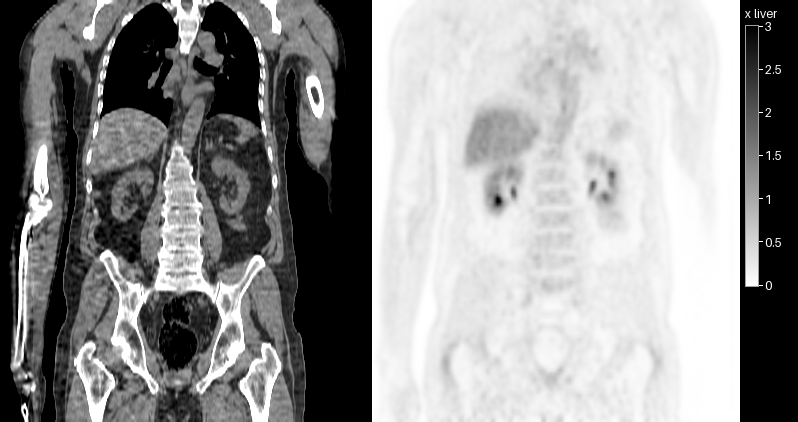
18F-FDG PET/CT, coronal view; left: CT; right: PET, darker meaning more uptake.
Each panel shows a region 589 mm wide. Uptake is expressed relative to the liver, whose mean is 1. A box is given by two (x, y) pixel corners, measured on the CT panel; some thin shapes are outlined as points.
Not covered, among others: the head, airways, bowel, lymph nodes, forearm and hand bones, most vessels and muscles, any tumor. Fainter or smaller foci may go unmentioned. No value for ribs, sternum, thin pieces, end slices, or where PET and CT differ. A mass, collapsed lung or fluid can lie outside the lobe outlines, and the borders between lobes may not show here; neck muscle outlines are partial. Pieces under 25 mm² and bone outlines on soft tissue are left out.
The plane lies in the middle of the trunk.
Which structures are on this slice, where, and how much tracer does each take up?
Left adrenal: (206, 141)-(211, 149). Right adrenal at (150, 153)-(154, 158). Left kidney (211, 156)-(249, 212): about 0.8 x liver. The right kidney is at (111, 169)-(153, 221), about 0.9 x liver. Liver (91, 109)-(166, 174): here 1.0 times the whole liver's mean. Lower lobe of the left lung, (207, 88)-(259, 124), about 0.2 x liver. The lower lobe of the right lung is at (102, 88)-(171, 124), about 0.5 x liver. Middle lobe of the right lung (104, 75)-(147, 96): about 0.3 x liver. Upper lobe of the left lung (202, 3)-(259, 99): about 0.2 x liver. Upper lobe of the right lung (106, 6)-(176, 80): about 0.3 x liver. Pancreas: (229, 147)-(232, 149). Spleen, (221, 116)-(257, 143), about 0.6 x liver. Left atrium at (188, 91)-(193, 93). Aorta, (182, 97)-(204, 149) and (198, 31)-(215, 49), about 0.7 x liver. The portal or splenic vein is at (226, 144)-(231, 146). Pulmonary artery, (205, 53)-(220, 65), about 0.6 x liver. Left gluteus medius, (251, 269)-(282, 349), about 0.2 x liver. Right gluteus medius (73, 263)-(107, 346): about 0.3 x liver. The left gluteus minimus is at (240, 294)-(257, 343), about 0.2 x liver. The right gluteus minimus is at (96, 291)-(118, 343), about 0.3 x liver. Left psoas muscle (200, 188)-(220, 258): about 0.2 x liver. Left iliacus muscle at (224, 269)-(241, 283). The right psoas muscle is at (142, 191)-(160, 262), about 0.2 x liver. Right iliopsoas muscle: (122, 263)-(138, 280). The left iliac bone, acetabulum and ischium are at outline (254, 256) (261, 256) (264, 265) (256, 272) (248, 284) (239, 303) (243, 349) (236, 356) (232, 365) (229, 365) (222, 374) (213, 377) (207, 387) (204, 388) (203, 393) (199, 393) (196, 390) (197, 381) (199, 378) (205, 378) (208, 374) (213, 347) (221, 330) (222, 319) (216, 305) (219, 288) (221, 284) (237, 284) (246, 274) (246, 269), about 0.2 x liver. Right iliac bone, acetabulum and ischium outline (105, 250) (112, 253) (116, 259) (121, 277) (125, 281) (129, 281) (130, 284) (139, 284) (142, 302) (135, 321) (143, 344) (147, 374) (157, 384) (156, 393) (151, 393) (145, 378) (130, 368) (117, 347) (112, 343) (111, 338) (113, 337) (118, 315) (119, 294) (105, 266) (100, 262) (101, 253) (104, 253): about 0.2 x liver. Sacrum (155, 272)-(217, 299) and (143, 288)-(149, 296): about 0.5 x liver. Left femur, (240, 344)-(280, 421), about 0.1 x liver. Right femur (74, 344)-(114, 421) and (114, 347)-(121, 355): about 0.2 x liver. Left humerus (306, 75)-(323, 118): about 0.1 x liver. Right humerus (30, 144)-(51, 212): about 0.2 x liver. Left scapula, (260, 0)-(280, 33), about 0.2 x liver. The right scapula is at outline (96, 0) (112, 0) (112, 2) (106, 2) (105, 5) (98, 9) (94, 19) (93, 37) (89, 40) (88, 37) (84, 37) (84, 28) (91, 24) (95, 6) (97, 5). The vertebrae (parts of 9 levels) are at (171, 0)-(200, 18) and (179, 19)-(198, 33) and (180, 34)-(193, 46) and (168, 150)-(188, 165) and (163, 169)-(193, 187) and (163, 188)-(200, 205) and (163, 209)-(199, 227) and (162, 234)-(200, 249) and (158, 253)-(202, 271), about 0.5 x liver. Right ribs at (163, 3)-(172, 12) and (122, 13)-(132, 24) and (108, 38)-(114, 49) and (103, 56)-(108, 65) and (100, 72)-(105, 80) and (98, 84)-(102, 96) and (97, 103)-(101, 115) and (93, 122)-(97, 137) and (87, 150)-(90, 165) and (87, 181)-(91, 193). The left ribs are at (199, 0)-(212, 5) and (238, 13)-(248, 27) and (254, 38)-(260, 49) and (259, 53)-(264, 65) and (260, 69)-(264, 77) and (259, 84)-(263, 93) and (259, 100)-(262, 112) and (262, 122)-(265, 133) and (268, 147)-(272, 158) and (273, 175)-(276, 187).
On PET there is increased uptake at (123, 197)-(129, 205), in or next to the right kidney (peak above the display maximum of 3 x liver).